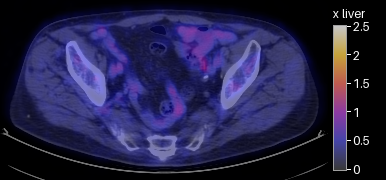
PET/CT with FDG, axial slice; PET fused with CT.
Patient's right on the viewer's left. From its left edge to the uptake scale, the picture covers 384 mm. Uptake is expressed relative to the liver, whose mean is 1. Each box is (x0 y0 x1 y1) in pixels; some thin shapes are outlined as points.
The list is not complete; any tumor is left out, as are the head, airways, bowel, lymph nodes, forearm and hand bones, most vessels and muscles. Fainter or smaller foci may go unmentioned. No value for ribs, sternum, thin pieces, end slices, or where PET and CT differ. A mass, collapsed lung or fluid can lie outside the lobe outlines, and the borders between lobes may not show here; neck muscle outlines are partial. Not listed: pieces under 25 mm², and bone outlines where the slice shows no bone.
The slice passes through the pelvis.
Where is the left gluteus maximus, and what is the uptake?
Outline 279,104 287,104 289,110 273,124 241,134 213,148 204,148 205,143 232,123; mean uptake 0.3 times the liver's.
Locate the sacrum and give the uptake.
At (147 135 176 160) and (119 131 138 150) and (186 132 203 150); mean uptake 0.3 times the liver's.
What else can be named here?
Left gluteus medius: outline 287,50 293,51 300,63 301,83 297,94 237,115 237,111 260,88 282,73 285,65 283,55; mean uptake 0.3 times the liver's
Left ilium: (221 41 260 108); mean uptake 0.5 times the liver's
Right gluteus minimus: outline 48,44 57,48 63,65 84,92 84,99 73,92 49,64 46,56; mean uptake 0.4 times the liver's
Right ilium: (65 41 105 105); mean uptake 0.5 times the liver's
Left gluteus minimus: outline 272,47 282,50 276,71 252,94 242,99 243,92 264,67 266,53; mean uptake 0.3 times the liver's
Right gluteus maximus: outline 39,101 91,122 116,139 123,150 115,150 91,137 51,122 38,110; mean uptake 0.3 times the liver's
Right gluteus medius: outline 36,48 42,51 45,67 88,111 88,115 41,99 32,92 28,75 32,65 32,53; mean uptake 0.3 times the liver's
Right iliac vein: (115 64 122 74)
Right external iliac artery: (109 64 114 77)
Right iliopsoas: outline 62,32 73,33 103,56 104,69 98,69 92,64 75,42 61,39 59,35; mean uptake 0.3 times the liver's
Left iliopsoas: outline 257,30 265,32 268,39 251,40 241,55 223,69 219,62 220,52; mean uptake 0.3 times the liver's
Left external iliac vein: (207 64 215 75)
Left external iliac artery: (213 56 217 65)